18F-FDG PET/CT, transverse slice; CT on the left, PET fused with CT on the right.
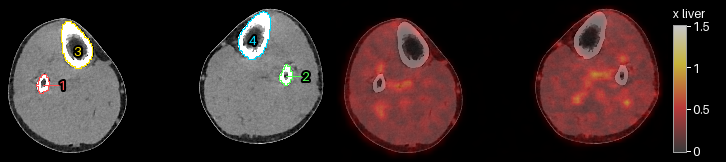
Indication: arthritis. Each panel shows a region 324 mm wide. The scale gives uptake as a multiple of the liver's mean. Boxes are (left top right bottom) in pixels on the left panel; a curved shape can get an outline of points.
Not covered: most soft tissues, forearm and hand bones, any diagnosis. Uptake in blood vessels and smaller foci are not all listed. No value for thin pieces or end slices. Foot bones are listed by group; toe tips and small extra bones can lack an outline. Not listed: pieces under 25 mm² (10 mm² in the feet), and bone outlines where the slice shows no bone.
The slice passes through the lower legs.
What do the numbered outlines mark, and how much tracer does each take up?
1: right fibula
2: left fibula
3: right tibia, about 0.1 x liver
4: left tibia, about 0.1 x liver